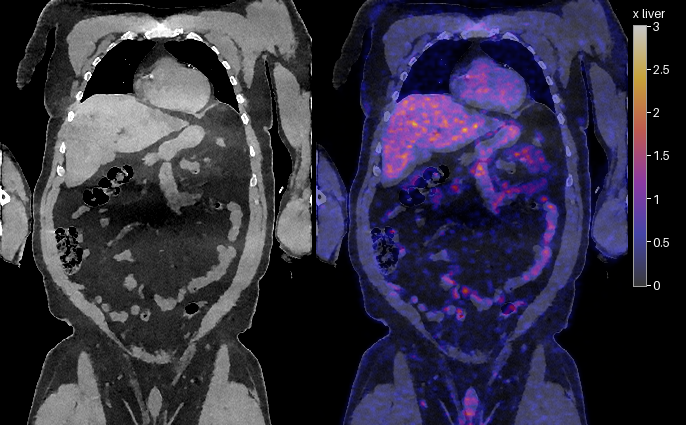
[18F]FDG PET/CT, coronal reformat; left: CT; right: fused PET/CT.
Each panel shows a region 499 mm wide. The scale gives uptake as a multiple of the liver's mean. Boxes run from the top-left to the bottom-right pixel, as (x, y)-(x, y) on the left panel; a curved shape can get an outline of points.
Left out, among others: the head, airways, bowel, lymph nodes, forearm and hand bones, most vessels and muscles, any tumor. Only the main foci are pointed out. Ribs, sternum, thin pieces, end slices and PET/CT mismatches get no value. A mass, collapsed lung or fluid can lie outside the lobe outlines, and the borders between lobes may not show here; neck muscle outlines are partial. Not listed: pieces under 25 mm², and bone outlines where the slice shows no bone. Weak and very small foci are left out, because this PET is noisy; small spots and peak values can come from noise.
The plane lies in the front part of the trunk.
Structures:
Liver: (65, 94)-(187, 186) and (144, 152)-(149, 156) and (162, 141)-(166, 143); here 1.1 times the whole liver's mean
Right middle lobe: (81, 62)-(137, 99); mean uptake 0.2 times the liver's
Left upper lobe: outline (185, 39) (204, 42) (215, 52) (228, 75) (237, 105) (232, 105) (228, 101) (219, 99) (214, 93) (215, 89) (210, 77) (204, 71) (197, 68) (195, 64) (175, 56) (166, 48) (165, 42); mean uptake 0.2 times the liver's
Right upper lobe: (98, 39)-(153, 64); mean uptake 0.2 times the liver's
Stomach: outline (194, 124) (201, 125) (204, 130) (204, 134) (198, 143) (193, 146) (182, 146) (174, 152) (171, 158) (158, 158) (151, 164) (145, 161) (144, 157) (151, 151) (157, 151) (161, 142) (164, 144) (167, 141) (165, 140) (168, 141) (177, 136) (187, 125); mean uptake 0.8 times the liver's
Myocardium: (173, 69)-(210, 111); mean uptake 0.5 times the liver's
Right atrium: (134, 79)-(146, 96)
Left ventricle: (181, 74)-(204, 105); mean uptake 0.9 times the liver's
Right ventricle: (146, 56)-(184, 110); mean uptake 0.8 times the liver's
Sternum: (144, 24)-(177, 38)
Right ribs: (121, 32)-(130, 39) and (107, 44)-(115, 50) and (93, 57)-(99, 65) and (84, 71)-(90, 80) and (76, 91)-(81, 99) and (68, 112)-(73, 120) and (60, 142)-(64, 153) and (57, 165)-(62, 175)
Left ribs: (188, 32)-(201, 39) and (212, 46)-(217, 53) and (222, 61)-(229, 68) and (230, 76)-(235, 85) and (236, 94)-(242, 101) and (241, 114)-(246, 123) and (249, 146)-(253, 155) and (250, 175)-(256, 185)